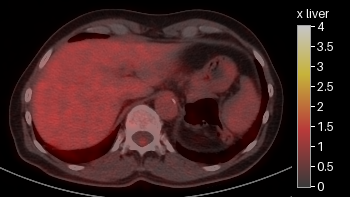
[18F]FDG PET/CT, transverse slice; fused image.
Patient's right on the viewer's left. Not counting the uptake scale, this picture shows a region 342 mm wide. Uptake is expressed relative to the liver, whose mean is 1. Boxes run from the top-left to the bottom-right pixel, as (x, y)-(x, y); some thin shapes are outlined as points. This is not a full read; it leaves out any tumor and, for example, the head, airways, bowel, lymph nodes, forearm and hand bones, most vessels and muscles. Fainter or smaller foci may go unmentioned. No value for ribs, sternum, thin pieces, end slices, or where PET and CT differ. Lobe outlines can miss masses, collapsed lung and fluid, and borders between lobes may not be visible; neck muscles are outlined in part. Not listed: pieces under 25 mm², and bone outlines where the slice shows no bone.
Lower chest and upper abdomen.
Anatomy and uptake:
- Liver: (32, 40)-(184, 149); here 1.0 times the whole liver's mean
- Left lower lobe: outline (256, 62) (260, 65) (266, 82) (267, 102) (253, 139) (222, 162) (195, 161) (179, 152) (177, 145) (197, 154) (219, 154) (236, 145) (249, 132) (263, 103) (263, 85)
- Right lower lobe: outline (117, 128) (108, 149) (89, 161) (64, 161) (50, 152) (89, 149) (100, 144) and (36, 133)-(39, 140)
- Right middle lobe: (72, 33)-(105, 40)
- Spleen: (220, 76)-(259, 131); mean uptake 0.7 times the liver's
- Stomach: (187, 57)-(236, 95); mean uptake 0.5 times the liver's
- Aorta: (155, 92)-(177, 120); mean uptake 0.7 times the liver's
- Inferior vena cava: (119, 91)-(136, 100)
- Left deep back muscles: (146, 156)-(199, 179); mean uptake 0.3 times the liver's
- Right deep back muscles: (89, 155)-(135, 177); mean uptake 0.4 times the liver's
- Vertebra: (121, 105)-(164, 154); mean uptake 0.6 times the liver's
- Right ribs: (40, 50)-(50, 67) and (25, 89)-(30, 101) and (26, 111)-(30, 124) and (111, 133)-(123, 150) and (34, 140)-(44, 152) and (68, 165)-(82, 169)
- Left ribs: (254, 51)-(263, 65) and (268, 84)-(272, 96) and (262, 111)-(268, 122) and (161, 135)-(174, 152) and (244, 141)-(255, 151) and (204, 165)-(219, 170)